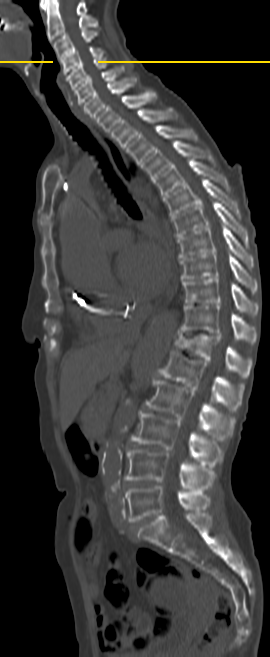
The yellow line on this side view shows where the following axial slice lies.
The slice is at C4.
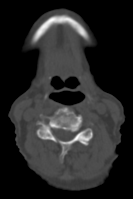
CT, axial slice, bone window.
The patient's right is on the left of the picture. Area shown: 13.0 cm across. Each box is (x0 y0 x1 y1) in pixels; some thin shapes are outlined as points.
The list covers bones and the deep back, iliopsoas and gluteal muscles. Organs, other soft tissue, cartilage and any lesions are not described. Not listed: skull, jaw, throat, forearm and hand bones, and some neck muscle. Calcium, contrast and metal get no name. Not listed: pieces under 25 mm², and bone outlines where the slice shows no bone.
C4 vertebra: (38 108 81 140). Part of C5 at outline 87,128 91,129 92,132 88,144 82,144 75,140 69,145 61,162 59,155 62,146 59,141 72,140 79,132.